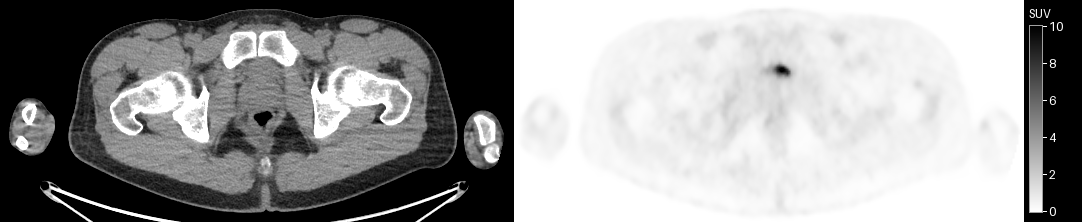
18F-FDG PET/CT, transverse slice; CT on the left, PET in inverted gray scale on the right.
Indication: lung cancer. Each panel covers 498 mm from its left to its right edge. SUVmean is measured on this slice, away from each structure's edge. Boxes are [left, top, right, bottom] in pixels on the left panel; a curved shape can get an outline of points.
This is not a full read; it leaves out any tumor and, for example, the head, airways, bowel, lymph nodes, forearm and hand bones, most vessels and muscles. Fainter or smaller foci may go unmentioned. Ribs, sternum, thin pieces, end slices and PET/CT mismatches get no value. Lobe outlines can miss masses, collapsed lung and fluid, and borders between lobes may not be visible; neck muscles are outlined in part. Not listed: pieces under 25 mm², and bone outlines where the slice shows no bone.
Pelvic level.
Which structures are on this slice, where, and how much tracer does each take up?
The urinary bladder is at [245, 59, 280, 79], peak above SUV 10, the top of the scale. Right femoral artery at [184, 34, 191, 42]. Left femoral vein at [316, 31, 324, 42]. Right femoral vein at [191, 35, 200, 44]. The left gluteus maximus is at [279, 122, 420, 190], SUVmean 0.5. Right gluteus maximus [104, 133, 247, 192]: SUVmean 0.6. The left iliopsoas is at [332, 32, 378, 70], SUVmean 0.6. Right iliopsoas [152, 38, 184, 64]: SUVmean 0.6. Left acetabulum and ischium, [311, 77, 349, 138], SUVmean 0.8. Left pubic bone [258, 31, 297, 65]: SUVmean 1.1. Right acetabulum and ischium [173, 87, 208, 142]: SUVmean 0.8. Right pubic bone, [222, 32, 255, 68], SUVmean 1.2. Coccyx or lowest sacrum: [262, 160, 269, 172]. Left femur, [327, 65, 411, 124], SUVmean 0.4. Right femur, [110, 71, 191, 134], SUVmean 0.4.
Increased uptake in or close to the urinary bladder lies at [258, 64, 276, 76]; peak above SUV 10, the top of the scale.